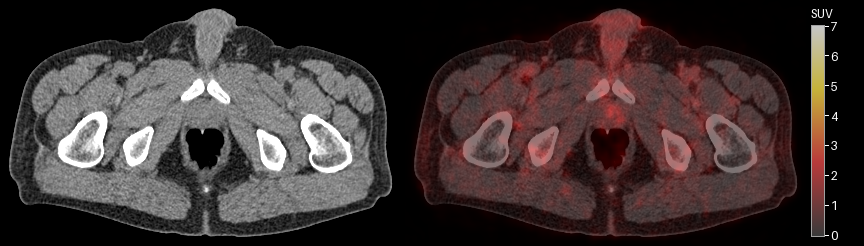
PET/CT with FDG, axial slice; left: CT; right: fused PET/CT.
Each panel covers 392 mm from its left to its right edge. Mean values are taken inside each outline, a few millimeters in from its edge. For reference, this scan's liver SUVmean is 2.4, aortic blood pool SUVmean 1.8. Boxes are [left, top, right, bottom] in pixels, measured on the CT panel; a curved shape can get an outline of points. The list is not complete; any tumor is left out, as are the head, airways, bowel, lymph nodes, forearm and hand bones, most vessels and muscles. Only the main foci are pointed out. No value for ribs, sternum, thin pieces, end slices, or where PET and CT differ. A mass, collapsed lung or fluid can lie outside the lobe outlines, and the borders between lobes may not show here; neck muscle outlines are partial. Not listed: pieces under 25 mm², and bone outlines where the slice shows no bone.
Pelvis.
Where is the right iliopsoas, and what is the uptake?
At [81, 76, 116, 106]; SUVmean about 0.7.
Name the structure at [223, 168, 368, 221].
Left gluteus maximus, SUVmean about 0.5.
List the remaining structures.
Left pubic bone: [207, 77, 229, 104]; SUVmean about 1.0
Left femur: [301, 114, 351, 172]; SUVmean about 0.4
Left ischium: [257, 130, 285, 170]; SUVmean about 1.1
Right femur: [58, 111, 106, 167]; SUVmean about 0.5
Left iliopsoas: [294, 79, 328, 112]; SUVmean about 0.5
Right gluteus maximus: [41, 165, 185, 216]; SUVmean about 0.6
Right pubic body: [181, 79, 203, 101]
Right ischium: [123, 127, 153, 166]; SUVmean about 1.2